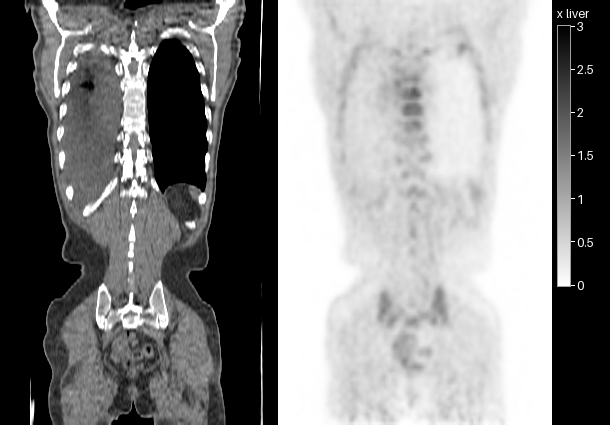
18F-FDG PET/CT, coronal view; left: CT; right: PET, darker meaning more uptake.
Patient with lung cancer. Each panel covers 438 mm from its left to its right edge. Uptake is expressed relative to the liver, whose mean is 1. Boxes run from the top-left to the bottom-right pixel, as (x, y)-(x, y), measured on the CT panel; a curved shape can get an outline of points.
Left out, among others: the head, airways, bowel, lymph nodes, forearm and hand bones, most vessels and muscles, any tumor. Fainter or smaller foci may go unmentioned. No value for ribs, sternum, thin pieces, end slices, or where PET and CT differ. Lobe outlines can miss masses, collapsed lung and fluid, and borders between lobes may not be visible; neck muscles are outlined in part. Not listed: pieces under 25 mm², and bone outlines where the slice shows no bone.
The plane lies in the back part of the trunk.
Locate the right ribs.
At (74, 44)-(88, 55) and (102, 47)-(113, 52) and (67, 62)-(75, 74) and (116, 62)-(122, 74) and (121, 81)-(122, 90) and (62, 84)-(68, 96) and (59, 106)-(65, 118) and (57, 128)-(62, 140) and (118, 131)-(123, 140) and (59, 150)-(63, 168) and (115, 153)-(120, 161) and outline (114, 178) (116, 178) (116, 180) (113, 190) (111, 190) (110, 193) (107, 194) (107, 196) (103, 196) (102, 199) (106, 187) (108, 186) (110, 181) (114, 180) and (66, 187)-(72, 199) and (83, 200)-(99, 215).
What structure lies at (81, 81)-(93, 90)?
Right lower lobe.
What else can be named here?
Right ilium: (96, 284)-(110, 327); mean uptake 1.1 times the liver's
Left lower lobe: (147, 50)-(206, 190); mean uptake 0.2 times the liver's
Left gluteus maximus: (151, 303)-(210, 424); mean uptake 0.4 times the liver's
Left deep back muscles: (135, 194)-(171, 305) and (136, 25)-(153, 49); mean uptake 0.6 times the liver's
Right deep back muscles: (91, 187)-(129, 308) and (112, 25)-(129, 49); mean uptake 0.5 times the liver's
Left scapula: outline (217, 0) (233, 0) (233, 2) (228, 11) (225, 12) (220, 24) (217, 24) (213, 31) (216, 44) (213, 102) (211, 99) (214, 74) (214, 44) (212, 37) (207, 30) (195, 30) (194, 27) (190, 27) (190, 22) (196, 28) (210, 28) (211, 25) (214, 25) (219, 11)
Spleen: (190, 187)-(195, 199)
Left gluteus medius: (168, 291)-(176, 299)
Vertebrae (parts of 14 levels): (131, 31)-(134, 40) and (129, 41)-(137, 52) and (114, 47)-(148, 61) and (123, 62)-(143, 83) and (123, 84)-(144, 99) and (123, 100)-(145, 118) and (124, 119)-(144, 130) and (124, 134)-(129, 146) and (138, 134)-(143, 146) and (120, 150)-(132, 177) and (136, 150)-(146, 174) and (141, 169)-(146, 180) and (122, 172)-(125, 180) and (127, 181)-(142, 196) and (143, 187)-(146, 196) and (120, 191)-(124, 196) and (130, 200)-(135, 215) and (129, 225)-(134, 240) and (128, 244)-(132, 255) and (129, 262)-(132, 271); mean uptake 1.4 times the liver's
Left upper lobe: (159, 41)-(189, 55)
Left ilium: (149, 281)-(168, 327); mean uptake 1.2 times the liver's
Right gluteus maximus: (62, 297)-(113, 424); mean uptake 0.5 times the liver's
Right scapula: outline (43, 0) (53, 0) (56, 3) (55, 18) (58, 27) (62, 28) (63, 31) (84, 31) (85, 28) (88, 28) (87, 33) (65, 37) (58, 56) (56, 75) (58, 96) (55, 93) (54, 72) (56, 53) (61, 46) (62, 37) (50, 18)
Left ribs: (160, 28)-(189, 36) and (149, 47)-(155, 52) and (188, 47)-(198, 55) and (142, 62)-(148, 74) and (196, 62)-(204, 74) and (201, 84)-(208, 99) and (205, 106)-(210, 121) and (207, 131)-(211, 143) and (144, 131)-(148, 143) and (147, 150)-(151, 161) and (206, 153)-(209, 171) and (152, 178)-(157, 190) and (199, 194)-(205, 202) and (188, 222)-(194, 227)
Sacrum: (105, 300)-(158, 330); mean uptake 1.0 times the liver's